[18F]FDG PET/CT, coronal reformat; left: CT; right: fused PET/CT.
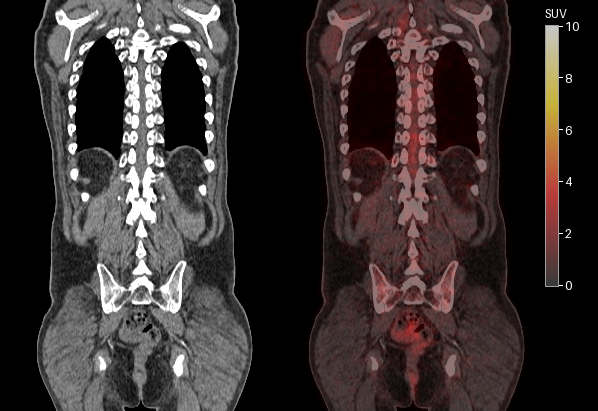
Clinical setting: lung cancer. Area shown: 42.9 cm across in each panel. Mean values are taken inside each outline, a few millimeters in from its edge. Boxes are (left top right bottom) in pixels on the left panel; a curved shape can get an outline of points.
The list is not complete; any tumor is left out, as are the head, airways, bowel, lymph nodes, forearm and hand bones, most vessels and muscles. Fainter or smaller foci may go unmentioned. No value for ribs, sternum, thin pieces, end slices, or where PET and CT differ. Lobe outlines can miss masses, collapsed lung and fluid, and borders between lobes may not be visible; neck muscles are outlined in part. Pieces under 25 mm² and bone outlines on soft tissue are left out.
The plane lies in the back part of the trunk.
The lower lobe of the left lung is at (162 43 205 153), mean SUV 0.5. The lower lobe of the right lung is at (75 54 122 157), mean SUV 0.5. Upper lobe of the right lung (85 38 113 61): mean SUV 0.5. Left paraspinal muscles, (147 191 182 271) and (142 0 163 37), mean SUV 0.8. Right paraspinal muscles, (98 206 135 279) and (117 2 136 33), mean SUV 0.8. Left gluteus maximus, (186 285 241 410), mean SUV 0.4. The right gluteus maximus is at (45 285 94 408), mean SUV 0.5. Left gluteus medius, (183 266 195 288), mean SUV 0.5. Right gluteus medius at (90 272 98 290). Left iliac bone (164 261 185 312): mean SUV 1.5. The left ischium is at (173 355 182 374). The right iliac bone is at (97 263 117 312), mean SUV 1.4. The right ischium is at (99 357 105 369). Sacrum, (112 276 168 311), mean SUV 1.1. Left scapula, outline 213,6 218,8 218,16 206,26 207,35 211,43 211,46 209,46 202,24 185,11 189,9 201,15 206,15, mean SUV 0.9. Right scapula outline 96,9 97,14 95,16 75,28 70,39 67,59 65,59 70,32 65,25 57,22 57,11 63,11 65,16 73,21 74,19 87,17: mean SUV 1.1. Vertebrae (parts of 16 levels), (137 4 139 12) and (137 17 142 27) and (155 26 158 29) and (120 28 127 35) and (132 30 148 40) and (123 39 161 53) and (128 53 138 61) and (144 53 156 61) and (145 66 150 82) and (132 68 136 83) and (132 84 138 98) and (145 84 152 97) and (132 101 138 112) and (146 101 152 112) and (132 116 138 127) and (146 116 152 125) and (147 129 152 144) and (130 131 136 144) and (147 146 153 162) and (128 148 135 162) and (120 167 138 196) and (142 167 163 196) and (125 188 155 219) and (151 212 155 222) and (126 214 131 224) and (136 220 145 237) and (136 240 145 258) and (134 261 150 273), mean SUV 1.3. The right ribs are at (106 28 118 38) and (115 39 123 48) and (80 41 92 53) and (119 51 127 61) and (73 62 81 70) and (125 66 130 74) and (70 75 77 85) and (126 81 131 93) and (69 90 75 98) and (125 94 131 106) and (69 105 74 115) and (125 113 130 123) and (68 124 74 134) and (123 131 128 142) and (69 143 77 153) and (120 154 125 166) and (71 169 77 179) and (82 191 88 200). Left ribs at (171 24 188 33) and (161 36 176 44) and (186 41 199 50) and (156 51 165 59) and (196 58 205 68) and (151 64 160 74) and (202 75 209 85) and (152 79 159 91) and (205 94 211 106) and (153 94 160 106) and (204 113 211 123) and (154 114 161 123) and (205 131 211 142) and (155 133 162 142) and (155 156 163 166) and (205 160 213 170) and (198 184 204 194).